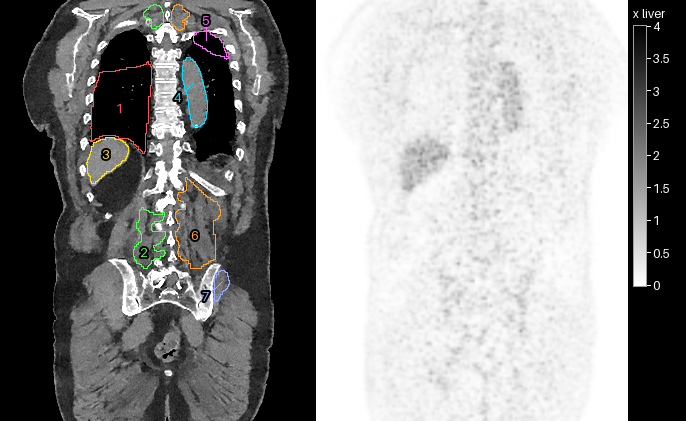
18F-FDG PET/CT, coronal reformat; left: CT; right: PET, darker meaning more uptake.
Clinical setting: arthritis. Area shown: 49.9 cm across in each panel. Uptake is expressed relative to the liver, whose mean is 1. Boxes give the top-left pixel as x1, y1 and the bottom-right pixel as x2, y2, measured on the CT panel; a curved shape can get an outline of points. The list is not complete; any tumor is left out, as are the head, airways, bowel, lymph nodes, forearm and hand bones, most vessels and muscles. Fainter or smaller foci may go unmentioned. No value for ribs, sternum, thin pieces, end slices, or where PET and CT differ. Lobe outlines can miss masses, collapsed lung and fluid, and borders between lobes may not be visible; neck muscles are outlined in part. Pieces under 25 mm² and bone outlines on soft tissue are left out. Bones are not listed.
The plane lies in the back part of the trunk.
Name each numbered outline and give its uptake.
1: lower lobe of the right lung, about 0.2 x liver
2: right paraspinal muscles, about 0.4 x liver
3: liver, here 1.1 times the whole liver's mean
4: aorta, about 0.9 x liver
5: upper lobe of the left lung, about 0.3 x liver
6: left paraspinal muscles, about 0.3 x liver
7: left gluteus medius, about 0.2 x liver
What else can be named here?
Lower lobe of the left lung: x1=186 y1=42 x2=235 y2=159; about 0.2 x liver
Upper lobe of the right lung: x1=100 y1=29 x2=148 y2=71; about 0.3 x liver
Left gluteus maximus: x1=179 y1=287 x2=254 y2=420; about 0.3 x liver
Right gluteus maximus: x1=71 y1=304 x2=154 y2=420; about 0.2 x liver
Right gluteus medius: x1=85 y1=262 x2=121 y2=319; about 0.2 x liver